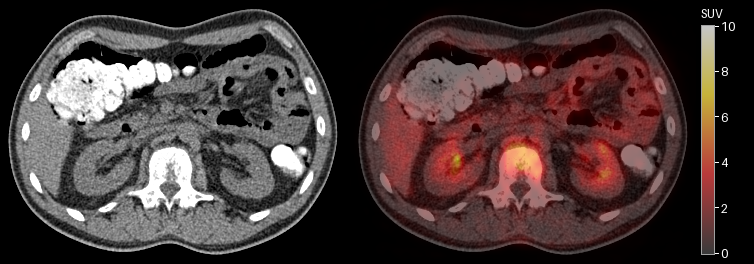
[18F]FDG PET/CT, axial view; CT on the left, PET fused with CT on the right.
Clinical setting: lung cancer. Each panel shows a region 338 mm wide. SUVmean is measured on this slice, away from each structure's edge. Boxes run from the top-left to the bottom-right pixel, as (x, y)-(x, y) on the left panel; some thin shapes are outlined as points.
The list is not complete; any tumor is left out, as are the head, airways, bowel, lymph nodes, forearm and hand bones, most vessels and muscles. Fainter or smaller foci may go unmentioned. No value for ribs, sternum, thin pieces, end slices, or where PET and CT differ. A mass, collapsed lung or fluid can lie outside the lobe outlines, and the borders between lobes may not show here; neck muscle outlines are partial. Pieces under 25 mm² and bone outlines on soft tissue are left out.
Abdomen.
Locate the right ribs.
At (30, 84)-(40, 100) and (22, 123)-(29, 138) and (30, 172)-(41, 191) and (99, 203)-(113, 211) and (67, 209)-(83, 220).
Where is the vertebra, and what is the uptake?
At (128, 147)-(212, 206); SUVmean 1.8 away from the focus.
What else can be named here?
Right kidney: (73, 139)-(133, 195); SUVmean 2.4, similar to the liver
Left deep back muscles: (176, 203)-(244, 240); SUVmean 0.8
Left ribs: (305, 78)-(315, 92) and (318, 116)-(323, 134) and (301, 172)-(312, 192) and (251, 210)-(269, 220)
Right deep back muscles: (91, 204)-(166, 237); SUVmean 0.8
Right psoas: (139, 170)-(143, 180)
Aorta: (178, 123)-(197, 140); SUVmean 2.0, similar to the liver
Pancreas: (128, 109)-(166, 128); SUVmean 1.5, below the liver
Liver: (28, 98)-(72, 194); SUVmean 2.1
Left psoas: (196, 163)-(204, 185)
Inferior vena cava: (139, 127)-(157, 135)
Left kidney: (221, 143)-(274, 197); SUVmean 2.8, above the liver
Increased uptake in or close to the left kidney lies at (248, 169)-(261, 180) and (249, 144)-(257, 155); highest among them: peak SUV 5.1 in this picture. On PET there is increased uptake at (100, 151)-(111, 175), in or next to the right kidney (peak SUV 7.3 in this picture).
There is a focus of increased uptake at the edge of the spine (peak SUV 5.9 in this picture), at (155, 142)-(191, 177).